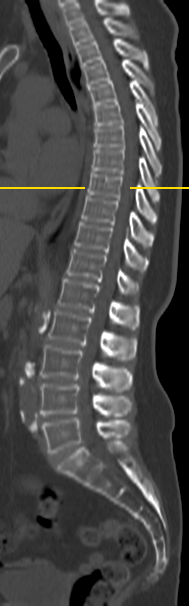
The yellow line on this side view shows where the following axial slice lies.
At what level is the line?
Level: T9.
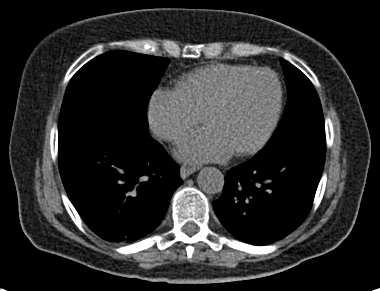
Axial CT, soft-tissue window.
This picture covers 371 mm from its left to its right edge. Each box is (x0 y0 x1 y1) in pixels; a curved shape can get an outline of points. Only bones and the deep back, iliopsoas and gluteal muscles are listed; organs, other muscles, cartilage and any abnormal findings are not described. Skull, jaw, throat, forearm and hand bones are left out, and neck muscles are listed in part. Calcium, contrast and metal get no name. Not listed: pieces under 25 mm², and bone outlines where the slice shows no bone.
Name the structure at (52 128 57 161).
Right 7th rib.
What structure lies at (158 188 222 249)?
T9 vertebra.
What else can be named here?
Left 8th rib: (313 176 325 209)
Left 9th rib: outline 220,235 252,247 272,247 272,249 263,253 247,252 224,243
Left 6th rib: (287 56 319 86)
Right 8th rib: (62 196 85 232)
Right 6th rib: (64 48 97 83)
Left 7th rib: (326 119 332 147)
Right deep back muscles: (141 245 185 263)
Part of T8: (186 245 192 256)
Left deep back muscles: (195 244 238 264)
Right 9th rib: (118 235 160 252)
Sternum: (182 46 200 57)